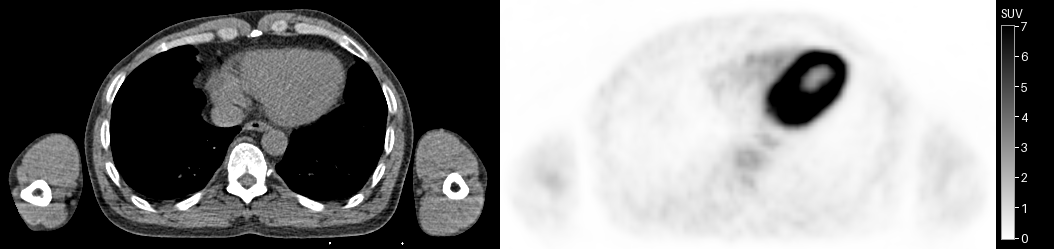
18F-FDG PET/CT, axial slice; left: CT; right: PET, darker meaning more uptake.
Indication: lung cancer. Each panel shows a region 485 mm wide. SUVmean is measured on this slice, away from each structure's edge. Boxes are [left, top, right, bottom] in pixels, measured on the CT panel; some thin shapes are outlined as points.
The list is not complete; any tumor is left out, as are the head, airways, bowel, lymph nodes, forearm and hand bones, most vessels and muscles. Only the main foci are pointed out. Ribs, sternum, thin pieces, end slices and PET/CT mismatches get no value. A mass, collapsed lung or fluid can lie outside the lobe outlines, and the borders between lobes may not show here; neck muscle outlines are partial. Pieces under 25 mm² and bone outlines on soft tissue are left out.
Thoracic level.
Structures:
- Lower lobe of the left lung: [276, 92, 387, 200]; mean SUV 0.3
- Lower lobe of the right lung: [110, 80, 239, 200]; mean SUV 0.3
- Middle lobe of the right lung: [125, 46, 196, 80]; mean SUV 0.4
- Upper lobe of the left lung: [345, 60, 381, 100]; mean SUV 0.4
- Heart muscle: outline 320,52 332,53 343,64 346,79 338,99 326,112 307,122 277,120 265,108 265,93 299,64; above the display maximum of SUV 7
- Right atrium: [210, 70, 246, 106]; mean SUV 0.9
- Left ventricle: [282, 60, 338, 109]; mean SUV 5.9
- Right ventricle: [237, 47, 318, 95]; mean SUV 2.5
- Aorta: [260, 129, 287, 155]; mean SUV 1.4
- IVC: [211, 106, 243, 126]; mean SUV 0.4
- Left paraspinal muscles: [253, 193, 307, 223]; mean SUV 0.6
- Right paraspinal muscles: [185, 193, 241, 223]; mean SUV 0.8
- Left humerus: [443, 173, 468, 199]; mean SUV 0.5
- Right humerus: [21, 179, 50, 206]; mean SUV 0.5
- Sternum: [251, 30, 259, 36]
- Vertebra: [227, 144, 266, 203]; mean SUV 1.8
- Right ribs: [107, 73, 124, 100] and [102, 120, 109, 146] and [107, 161, 118, 185] and [176, 194, 200, 209] and [131, 195, 153, 211]
- Left ribs: [341, 36, 364, 57] and [382, 84, 395, 111] and [385, 127, 393, 152] and [373, 164, 384, 185] and [345, 193, 363, 206] and [297, 196, 323, 209]